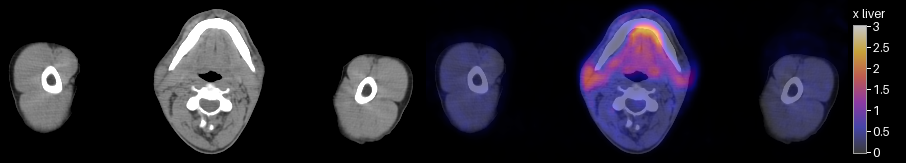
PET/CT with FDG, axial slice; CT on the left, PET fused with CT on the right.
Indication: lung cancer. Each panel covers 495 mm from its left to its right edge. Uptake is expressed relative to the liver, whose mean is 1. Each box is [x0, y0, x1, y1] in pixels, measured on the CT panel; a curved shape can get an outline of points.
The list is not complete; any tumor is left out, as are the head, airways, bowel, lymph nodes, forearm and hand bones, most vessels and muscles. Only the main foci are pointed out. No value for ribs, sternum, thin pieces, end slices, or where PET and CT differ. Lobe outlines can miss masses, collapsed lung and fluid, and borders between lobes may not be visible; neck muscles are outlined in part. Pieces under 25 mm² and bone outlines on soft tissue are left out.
Level of the upper cervical spine.
[{"structure": "left humerus", "location": "[355, 77, 376, 103]", "uptake": "mean uptake 0.3 times the liver's"}, {"structure": "right humerus", "location": "[42, 67, 61, 93]", "uptake": "mean uptake 0.3 times the liver's"}, {"structure": "cervical vertebrae (parts of two levels)", "location": "[187, 86, 231, 114] and [201, 121, 204, 126]"}]
There is a focus of increased uptake at the level of the upper neck, over 4 cm in front of the spine (peak uptake 2.4 times the liver's mean), at [203, 24, 236, 62]. Focal uptake at the level of the upper neck, far right of the midline, at [157, 66, 178, 87]: peak uptake 1.8 times the liver's mean. Focal uptake at the level of the upper neck, left of the midline, in front of the spine, at [223, 65, 232, 74]: peak uptake 1.6 times the liver's mean. A focus of increased uptake lies at the level of the upper neck, right of the midline, in front of the spine, at [183, 59, 193, 67]; peak uptake 1.5 times the liver's mean. There is a focus of increased uptake at the level of the upper neck, far left of the midline (peak uptake 1.5 times the liver's mean), at [250, 77, 259, 83].